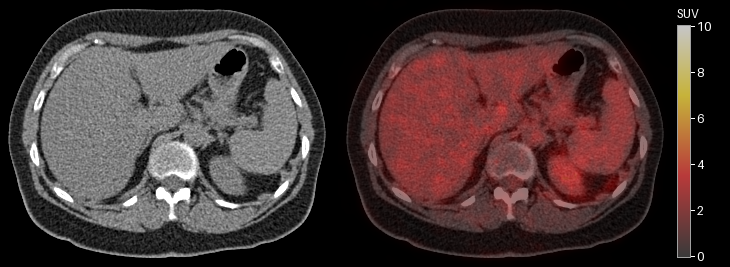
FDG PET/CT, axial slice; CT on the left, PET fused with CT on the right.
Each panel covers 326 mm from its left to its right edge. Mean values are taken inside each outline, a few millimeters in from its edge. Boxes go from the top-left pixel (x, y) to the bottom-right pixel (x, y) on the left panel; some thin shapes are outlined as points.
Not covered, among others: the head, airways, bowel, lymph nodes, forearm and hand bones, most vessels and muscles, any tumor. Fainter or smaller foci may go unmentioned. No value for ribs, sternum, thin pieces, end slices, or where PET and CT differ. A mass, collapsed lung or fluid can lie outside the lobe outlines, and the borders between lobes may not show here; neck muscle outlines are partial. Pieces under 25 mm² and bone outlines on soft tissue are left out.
The slice passes through the abdomen.
| Structure | Location | Uptake |
|---|---|---|
| left adrenal gland | (215, 126) to (226, 143) | - |
| right adrenal gland | (138, 130) to (157, 154) | - |
| left kidney | (209, 155) to (246, 195) | SUVmean about 3.1 |
| liver | (41, 42) to (231, 198) | SUVmean about 2.2 |
| pancreas | outline (204, 101) (215, 102) (218, 106) (222, 106) (230, 116) (242, 119) (245, 123) (242, 126) (232, 125) (210, 114) (204, 108) | - |
| spleen | (229, 78) to (297, 174) | SUVmean about 2.4 |
| stomach | (209, 47) to (248, 112) | SUVmean about 1.1 |
| aorta | (183, 122) to (206, 145) | SUVmean about 2.1 |
| inferior vena cava | (150, 116) to (174, 131) | SUVmean about 2.2 |
| portal and splenic vein | (133, 106) to (148, 112) | - |
| left deep back muscles | (179, 199) to (246, 231) | SUVmean about 0.9 |
| right deep back muscles | (101, 199) to (166, 228) | SUVmean about 1.0 |
| vertebrae (parts of two levels) | (178, 144) to (195, 163) and (176, 169) to (194, 180) and (156, 187) to (163, 197) and (181, 187) to (189, 201) and (159, 192) to (185, 205) | - |
| right ribs | (53, 67) to (58, 75) and (35, 90) to (43, 108) and (30, 142) to (37, 165) and (55, 187) to (71, 200) and (123, 196) to (136, 205) | - |
| left ribs | (274, 59) to (282, 71) and (290, 89) to (300, 105) and (303, 136) to (308, 155) and (275, 181) to (288, 195) and (216, 201) to (237, 208) | - |